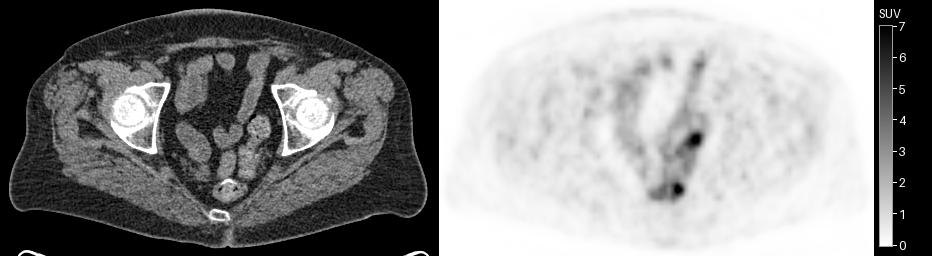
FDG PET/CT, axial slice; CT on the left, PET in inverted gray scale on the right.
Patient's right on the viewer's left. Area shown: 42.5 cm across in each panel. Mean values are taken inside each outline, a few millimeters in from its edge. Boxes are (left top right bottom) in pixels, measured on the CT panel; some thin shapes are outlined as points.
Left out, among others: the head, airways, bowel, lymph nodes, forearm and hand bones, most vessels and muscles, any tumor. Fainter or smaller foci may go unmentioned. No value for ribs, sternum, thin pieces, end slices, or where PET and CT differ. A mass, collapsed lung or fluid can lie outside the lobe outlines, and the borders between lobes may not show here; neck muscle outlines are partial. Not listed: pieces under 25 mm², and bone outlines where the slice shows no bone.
Pelvis.
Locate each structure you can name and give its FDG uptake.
Left external iliac or femoral artery: (287 64 297 74). The right external iliac or femoral artery is at (141 61 152 69). Left external iliac or femoral vein at (274 70 287 83). The right external iliac or femoral vein is at (150 66 161 79). Left gluteus maximus (244 147 374 223): SUVmean 0.7. The right gluteus maximus is at (64 147 198 225), SUVmean 0.7. Left gluteus medius (347 98 380 146): SUVmean 1.1. Right gluteus medius (53 92 96 149): SUVmean 1.0. The left gluteus minimus is at (333 86 360 135), SUVmean 0.9. Right gluteus minimus outline 87,90 90,92 93,109 109,124 118,140 105,137 82,114 82,95: SUVmean 0.9. Left iliopsoas, (291 63 343 88), SUVmean 0.9. Right iliopsoas (97 61 149 83): SUVmean 0.8. The left ilium and acetabulum are at (271 83 334 155), SUVmean 1.0. The right ilium and acetabulum are at (113 83 170 152), SUVmean 1.2. Coccyx or lowest sacrum: (208 209 229 220). Left femur (296 98 330 128): SUVmean 0.8. Right femur, (109 92 144 126), SUVmean 0.8.
There is increased uptake outside the named organs at (221 185 226 193) (peak SUV 4.3 in this picture). Uptake is also increased at (244 132 263 150) and (231 182 244 198) (highest among them: peak above SUV 7, the top of the scale).